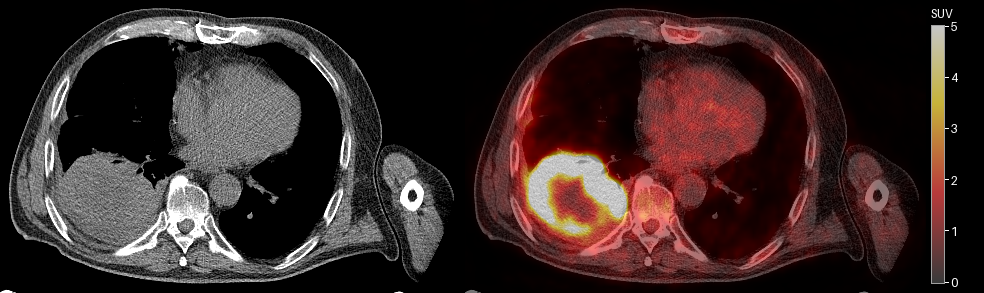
PET/CT with FDG, axial view; left: CT; right: fused PET/CT.
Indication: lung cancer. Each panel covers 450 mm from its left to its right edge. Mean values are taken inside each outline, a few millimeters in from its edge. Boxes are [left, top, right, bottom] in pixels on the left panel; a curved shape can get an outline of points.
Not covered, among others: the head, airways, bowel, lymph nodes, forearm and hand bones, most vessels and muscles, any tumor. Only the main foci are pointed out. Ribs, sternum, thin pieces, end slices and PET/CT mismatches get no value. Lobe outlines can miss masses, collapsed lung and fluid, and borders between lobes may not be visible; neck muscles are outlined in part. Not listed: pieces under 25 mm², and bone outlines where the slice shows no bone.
Chest.
Left lower lobe [220, 167, 333, 257]: SUVmean 0.4. Right lower lobe, [58, 117, 183, 179], SUVmean 0.7. Right middle lobe, [67, 37, 177, 139] and [187, 43, 200, 49], SUVmean 0.3. The left upper lobe is at [246, 43, 340, 177], SUVmean 0.3. Myocardium outline 273,83 288,84 299,92 303,101 302,128 285,153 258,162 250,157 276,146 289,133 295,116 294,101 288,94 277,91 249,111 233,108 233,104: SUVmean 1.1. Left atrium [184, 129, 251, 165]: SUVmean 1.3. Right atrium, [170, 75, 208, 137], SUVmean 0.9. The left ventricle is at [224, 92, 294, 154], SUVmean 1.3. Right ventricle [204, 63, 274, 103]: SUVmean 1.1. Aorta, [209, 174, 240, 206], SUVmean 1.0. Left deep back muscles [189, 244, 231, 270]: SUVmean 0.8. Right deep back muscles [140, 240, 179, 265]: SUVmean 0.9. Left humerus, [400, 180, 423, 210], SUVmean 0.5. Sternum: [197, 23, 234, 42]. The vertebrae (parts of three levels) are at [167, 177, 208, 234] and [172, 234, 197, 251] and [180, 257, 185, 265], SUVmean 1.7. Right ribs: [101, 30, 122, 43] and outline 66,78 68,78 68,86 63,95 57,116 52,119 50,115 52,114 53,100 and [46, 141, 52, 176] and outline 47,197 65,224 66,236 71,242 60,233 53,223 47,209 and outline 161,213 165,215 167,223 151,247 118,254 121,249 144,235 157,222. Left ribs: [310, 57, 337, 89] and [340, 135, 349, 168] and [323, 190, 342, 225] and outline 209,216 232,250 240,257 235,259 217,250 204,227 and outline 310,240 314,240 316,243 303,256 283,268 273,268 283,263 287,255.
An area of increased uptake lies in the chest, right of the midline, next to the right lower lobe, covering [58, 150, 163, 236]; peak above SUV 5, the top of the scale.